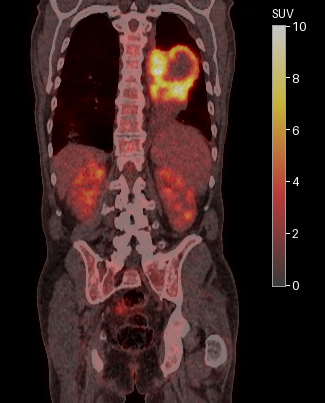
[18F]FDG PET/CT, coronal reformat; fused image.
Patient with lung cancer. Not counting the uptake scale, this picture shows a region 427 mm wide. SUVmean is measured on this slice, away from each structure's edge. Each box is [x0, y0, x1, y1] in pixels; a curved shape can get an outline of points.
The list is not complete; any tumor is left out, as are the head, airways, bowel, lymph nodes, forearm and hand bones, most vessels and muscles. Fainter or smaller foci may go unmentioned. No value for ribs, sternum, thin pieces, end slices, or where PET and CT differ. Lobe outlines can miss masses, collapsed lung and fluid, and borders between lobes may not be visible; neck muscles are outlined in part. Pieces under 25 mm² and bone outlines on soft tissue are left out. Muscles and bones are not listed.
The plane lies in the back part of the trunk.
Anatomy and uptake:
- Left kidney: [154, 169, 195, 228]; SUVmean about 2.8, above the liver
- Right kidney: [67, 167, 105, 216]; SUVmean about 3.3, above the liver
- Liver: [54, 144, 107, 198]; SUVmean about 1.8
- Left lower lobe: [175, 103, 210, 140] and [154, 114, 163, 125]; SUVmean about 0.8, below the liver
- Right lower lobe: [51, 45, 118, 153]; SUVmean about 0.6, well below the liver
- Left upper lobe: [153, 15, 198, 50] and [190, 73, 206, 106]; SUVmean about 0.7, well below the liver
- Right upper lobe: [61, 15, 117, 78]; SUVmean about 0.5, well below the liver
- Spleen: [150, 126, 209, 192]; SUVmean about 1.7, similar to the liver
Increased uptake in or close to the left kidney lies at [162, 171, 168, 177], [177, 180, 180, 183] and [185, 212, 190, 218]; highest among them: peak SUV 5.4 in this picture. Increased uptake in or close to the right kidney lies at [76, 176, 81, 183], [81, 191, 93, 198] and [91, 169, 102, 177]; highest among them: peak SUV 5.8 in this picture.
Increased uptake in the chest, left of the midline, next to the left upper lobe covers [147, 43, 199, 104] (peak over SUV 10, where the scale ends).